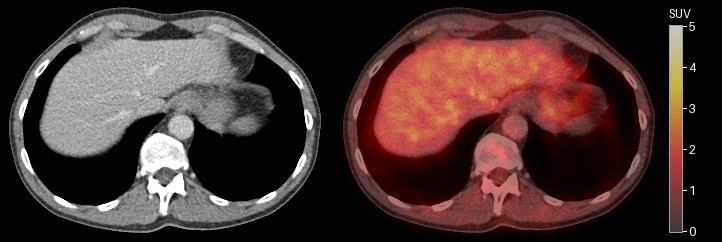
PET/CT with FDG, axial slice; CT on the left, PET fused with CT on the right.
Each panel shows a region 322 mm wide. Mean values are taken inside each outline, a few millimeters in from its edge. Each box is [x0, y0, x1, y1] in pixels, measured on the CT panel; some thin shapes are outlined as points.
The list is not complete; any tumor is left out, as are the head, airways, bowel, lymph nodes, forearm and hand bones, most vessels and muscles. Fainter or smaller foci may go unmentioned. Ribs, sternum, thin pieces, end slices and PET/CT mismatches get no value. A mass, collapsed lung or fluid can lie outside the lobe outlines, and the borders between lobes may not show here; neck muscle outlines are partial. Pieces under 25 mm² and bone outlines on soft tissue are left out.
Lower chest and upper abdomen.
Liver, [39, 38, 226, 155], SUVmean about 2.1. The left lower lobe is at [189, 56, 305, 200], SUVmean about 0.2, well below the liver. Right lower lobe, outline 70,45 77,45 77,49 49,79 35,121 38,140 50,153 76,164 99,162 121,146 130,128 160,118 140,142 134,177 129,186 122,194 103,203 75,203 50,191 33,167 24,143 24,113 36,82 56,56, SUVmean about 0.4, well below the liver. Spleen: [229, 118, 259, 135]. Stomach: [198, 81, 234, 124]. The aorta is at [167, 115, 194, 138], SUVmean about 1.1, below the liver. The inferior vena cava is at [135, 104, 154, 117]. Left deep back muscles [170, 190, 234, 218]: SUVmean about 1.0. Right deep back muscles, [110, 190, 157, 220], SUVmean about 0.9. Vertebrae (parts of two levels) at [142, 133, 186, 172] and [174, 173, 186, 194] and [148, 176, 156, 189] and [150, 183, 180, 214]. Right ribs: [36, 61, 48, 75] and [19, 99, 26, 117] and [21, 148, 32, 172] and [55, 196, 74, 206] and [98, 201, 117, 209]. Left ribs: [289, 71, 302, 87] and [304, 110, 311, 127] and [293, 153, 305, 175] and [258, 192, 276, 201] and [212, 196, 228, 204].